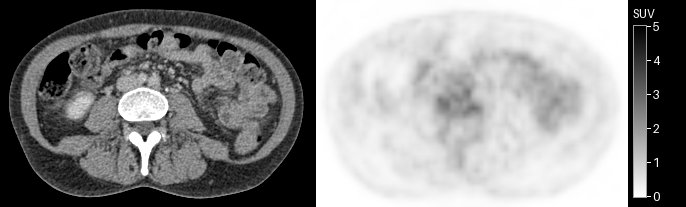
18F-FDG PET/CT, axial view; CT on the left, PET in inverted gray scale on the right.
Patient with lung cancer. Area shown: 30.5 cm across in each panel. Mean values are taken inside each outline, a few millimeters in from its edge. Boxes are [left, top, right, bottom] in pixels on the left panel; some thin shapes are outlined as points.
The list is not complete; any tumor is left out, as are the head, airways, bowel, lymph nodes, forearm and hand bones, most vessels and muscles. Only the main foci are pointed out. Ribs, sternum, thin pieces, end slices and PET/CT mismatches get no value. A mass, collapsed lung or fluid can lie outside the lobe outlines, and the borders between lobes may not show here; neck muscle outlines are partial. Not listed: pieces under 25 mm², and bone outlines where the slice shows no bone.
The slice passes through the abdomen.
The right kidney is at [66, 93, 93, 118]. Left common iliac artery: [149, 74, 159, 86]. Right common iliac artery at [138, 73, 147, 83]. Inferior vena cava: [118, 76, 136, 89]. Left deep back muscles [152, 137, 204, 181]: SUVmean about 0.6. Right deep back muscles, [83, 142, 137, 181], SUVmean about 0.6. Left psoas [169, 91, 200, 129]: SUVmean about 0.7. Right psoas [86, 96, 116, 130]: SUVmean about 0.7. Vertebra, [118, 88, 167, 121] and outline 131,133 136,133 143,142 147,142 152,133 160,136 159,141 148,153 147,173 141,172 141,151 129,138, SUVmean about 2.1.